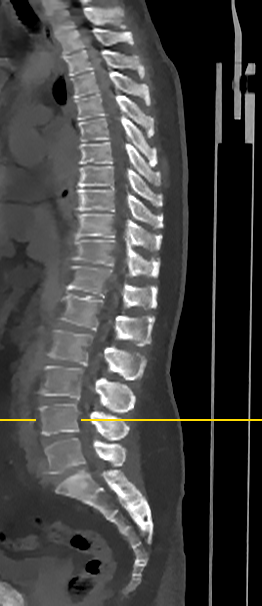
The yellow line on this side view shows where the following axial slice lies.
The slice is at L4.
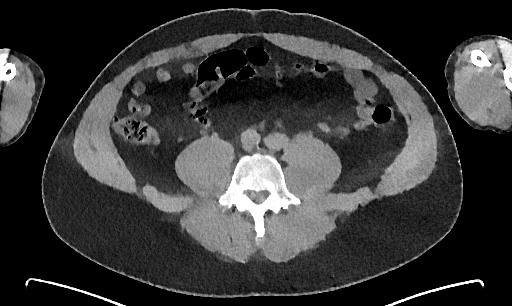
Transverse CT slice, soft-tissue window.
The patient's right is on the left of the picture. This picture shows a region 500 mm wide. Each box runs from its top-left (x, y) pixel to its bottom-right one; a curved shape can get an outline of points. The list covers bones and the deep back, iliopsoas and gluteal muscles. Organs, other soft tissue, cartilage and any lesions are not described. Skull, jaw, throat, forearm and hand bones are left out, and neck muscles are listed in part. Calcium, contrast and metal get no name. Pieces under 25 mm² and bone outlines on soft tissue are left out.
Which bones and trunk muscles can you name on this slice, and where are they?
Structures:
L4: (219, 155) to (298, 237)
Left paraspinal muscles: (266, 206) to (331, 258)
Right paraspinal muscles: (184, 209) to (254, 258)
Left psoas muscle: (283, 136) to (336, 194)
Right psoas muscle: (178, 138) to (233, 191)